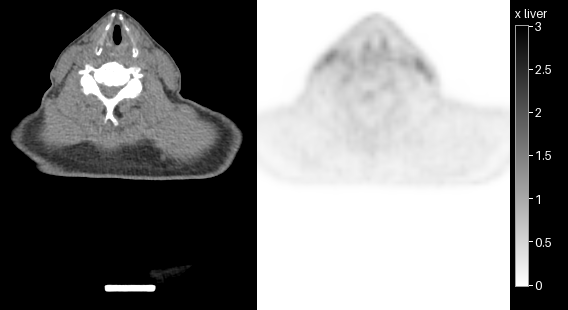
18F-FDG PET/CT, axial slice; CT on the left, PET in inverted gray scale on the right.
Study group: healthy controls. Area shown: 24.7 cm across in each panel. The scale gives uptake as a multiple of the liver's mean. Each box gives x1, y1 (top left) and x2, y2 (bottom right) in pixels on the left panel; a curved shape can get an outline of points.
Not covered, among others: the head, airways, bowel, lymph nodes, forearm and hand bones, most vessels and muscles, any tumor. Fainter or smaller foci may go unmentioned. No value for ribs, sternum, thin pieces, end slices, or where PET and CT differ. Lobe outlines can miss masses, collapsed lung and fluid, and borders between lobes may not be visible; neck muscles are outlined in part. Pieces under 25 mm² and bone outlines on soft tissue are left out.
The slice passes through the middle of the neck.
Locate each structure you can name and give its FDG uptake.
On this slice:
Left deep back muscles (part): x1=120 y1=111 x2=142 y2=136; mean uptake 0.5 times the liver's
Right deep back muscles (part): x1=82 y1=112 x2=97 y2=131
Cervical vertebrae (parts of two levels): x1=78 y1=63 x2=142 y2=84 and outline 85,74 90,75 105,98 113,98 132,78 139,80 141,90 133,97 123,97 113,106 111,114 117,124 106,117 108,108 96,94 83,91 82,77; mean uptake 0.7 times the liver's